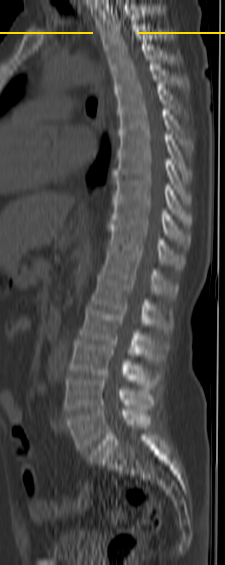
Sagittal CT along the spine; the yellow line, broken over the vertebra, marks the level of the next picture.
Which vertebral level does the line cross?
The line runs through the body of T2.
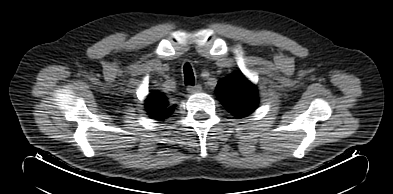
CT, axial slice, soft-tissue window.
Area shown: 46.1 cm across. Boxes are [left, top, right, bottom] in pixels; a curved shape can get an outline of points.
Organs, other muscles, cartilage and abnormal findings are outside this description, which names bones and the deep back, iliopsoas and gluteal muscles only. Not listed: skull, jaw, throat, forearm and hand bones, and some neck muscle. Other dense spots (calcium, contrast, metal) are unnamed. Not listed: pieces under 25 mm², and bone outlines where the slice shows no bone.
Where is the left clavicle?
At [210, 38, 229, 54].
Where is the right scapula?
Outline 80,100 91,112 102,117 101,121 105,126 116,129 89,129 87,140 92,150 90,155 83,152 74,138 78,124 65,116 66,111.
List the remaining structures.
Left rib 2: [251, 105, 268, 119]
Left scapula: outline 320,98 329,104 330,114 325,120 315,123 314,139 299,157 294,152 303,138 303,133 298,130 279,129 288,126 312,101
Right rib 1: [137, 77, 147, 100]
Sternum: [194, 30, 213, 43] and [172, 31, 187, 43]
Left rib 1: [238, 57, 257, 82]
T2: outline 200,93 212,99 214,115 218,118 206,132 203,157 198,133 191,125 181,121 188,115 188,99
Left paraspinal muscles: [207, 125, 230, 152]
Right clavicle: [154, 39, 174, 55]
Right rib 2: [139, 118, 157, 129] and [181, 103, 185, 110]
Right paraspinal muscles: [170, 128, 197, 153]
Right humerus: [54, 89, 81, 113]